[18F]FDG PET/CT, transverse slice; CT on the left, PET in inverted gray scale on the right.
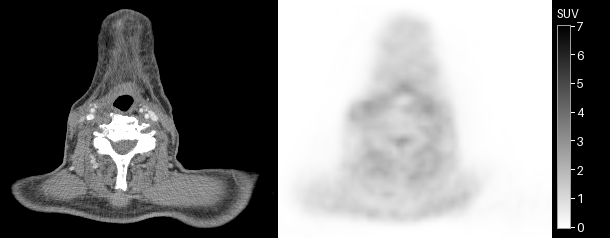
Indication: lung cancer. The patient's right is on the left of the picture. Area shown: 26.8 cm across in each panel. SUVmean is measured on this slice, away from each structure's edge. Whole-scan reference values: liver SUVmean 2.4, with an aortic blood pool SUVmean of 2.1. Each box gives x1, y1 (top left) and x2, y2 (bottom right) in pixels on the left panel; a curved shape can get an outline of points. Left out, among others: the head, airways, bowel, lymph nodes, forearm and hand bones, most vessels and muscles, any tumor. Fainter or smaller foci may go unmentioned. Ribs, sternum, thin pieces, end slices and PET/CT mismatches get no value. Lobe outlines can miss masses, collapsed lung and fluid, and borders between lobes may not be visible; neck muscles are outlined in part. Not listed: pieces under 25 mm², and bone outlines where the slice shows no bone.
Middle of the neck.
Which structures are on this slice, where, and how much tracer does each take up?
| Structure | Location | Uptake |
|---|---|---|
| left deep back muscles (part) | x1=130 y1=169 x2=149 y2=194 | SUVmean about 1.8 |
| right deep back muscles (part) | x1=87 y1=167 x2=110 y2=191 | SUVmean about 1.6 |
| cervical vertebrae (parts of two levels) | x1=94 y1=113 x2=154 y2=161 and x1=116 y1=161 x2=127 y2=189 | SUVmean about 1.3 |